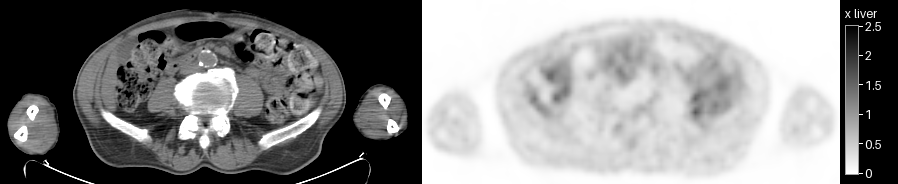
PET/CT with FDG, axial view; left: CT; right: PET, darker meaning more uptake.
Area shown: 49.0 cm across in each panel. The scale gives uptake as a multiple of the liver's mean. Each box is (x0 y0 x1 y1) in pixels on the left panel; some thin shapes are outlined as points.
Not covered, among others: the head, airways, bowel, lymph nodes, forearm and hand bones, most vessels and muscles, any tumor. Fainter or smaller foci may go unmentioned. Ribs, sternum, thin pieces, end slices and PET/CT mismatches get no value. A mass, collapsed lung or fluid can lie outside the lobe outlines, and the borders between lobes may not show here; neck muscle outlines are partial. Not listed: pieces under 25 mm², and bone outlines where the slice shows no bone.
Lower abdomen, at the iliac crests.
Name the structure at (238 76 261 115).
Left psoas, mean uptake 0.3 times the liver's.
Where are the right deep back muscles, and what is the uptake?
At (152 133 200 168); mean uptake 0.4 times the liver's.
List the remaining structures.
Liver: (101 55 117 110); mean uptake on this slice 0.8 times the whole liver's mean
Left deep back muscles: (211 138 256 167); mean uptake 0.4 times the liver's
Aorta: (199 51 216 64)
Right ilium: outline 101,110 138,129 145,130 149,138 140,141 113,126 104,118
Right psoas: (148 79 174 113); mean uptake 0.3 times the liver's
Vertebrae (parts of two levels): outline 214,76 214,81 203,80 197,84 191,93 188,104 178,98 178,92 188,80 and (208 109 229 133) and (179 115 195 137) and (188 122 196 130) and (214 122 221 131) and (200 136 208 147)
Left ilium: outline 317,109 320,110 317,118 300,133 268,147 260,145 263,136 292,125; mean uptake 0.5 times the liver's